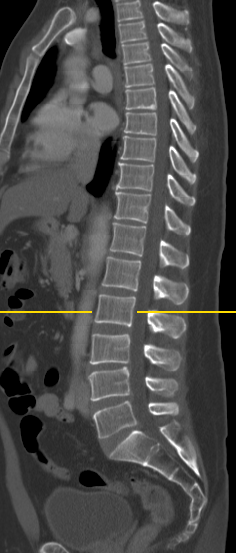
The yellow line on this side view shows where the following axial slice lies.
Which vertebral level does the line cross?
The slice is at L2.
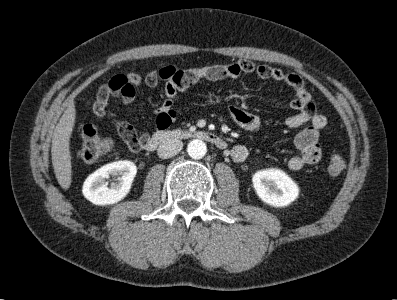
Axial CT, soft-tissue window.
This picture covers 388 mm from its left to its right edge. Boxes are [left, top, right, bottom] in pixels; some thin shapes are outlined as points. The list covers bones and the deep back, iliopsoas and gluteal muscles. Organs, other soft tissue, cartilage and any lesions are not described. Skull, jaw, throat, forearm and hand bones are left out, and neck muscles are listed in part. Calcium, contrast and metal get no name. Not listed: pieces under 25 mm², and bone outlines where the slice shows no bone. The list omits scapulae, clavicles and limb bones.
The L2 vertebra is at outline 187,161 206,167 212,178 209,206 234,221 215,217 204,220 195,214 187,225 180,212 174,215 171,225 161,217 142,218 167,205 168,175 175,166. Left deep back muscles: [193, 219, 264, 268]. The right deep back muscles are at [111, 221, 183, 265]. Left psoas: [215, 164, 238, 206]. Right psoas at [144, 166, 163, 205].